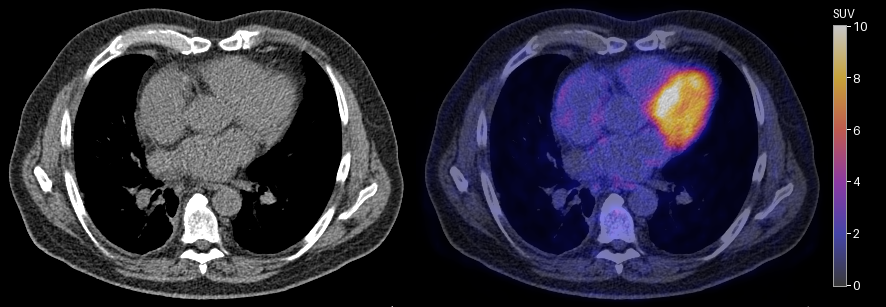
FDG PET/CT, transverse slice; left: CT; right: fused PET/CT.
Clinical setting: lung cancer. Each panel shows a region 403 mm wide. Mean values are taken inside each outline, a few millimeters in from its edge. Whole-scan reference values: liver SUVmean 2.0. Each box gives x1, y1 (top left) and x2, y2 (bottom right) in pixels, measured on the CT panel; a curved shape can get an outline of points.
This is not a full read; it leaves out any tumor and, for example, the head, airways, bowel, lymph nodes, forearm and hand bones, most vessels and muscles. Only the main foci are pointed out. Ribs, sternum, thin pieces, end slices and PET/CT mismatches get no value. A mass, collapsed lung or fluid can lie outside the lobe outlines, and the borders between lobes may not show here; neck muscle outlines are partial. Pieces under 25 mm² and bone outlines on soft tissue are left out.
Chest.
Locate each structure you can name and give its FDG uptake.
| Structure | Location | Uptake |
|---|---|---|
| left lower lobe | x1=232 y1=170 x2=334 y2=253 | SUVmean about 0.6, well below the liver |
| right lower lobe | x1=84 y1=178 x2=177 y2=253 | SUVmean about 0.7, well below the liver |
| right middle lobe | x1=75 y1=55 x2=151 y2=194 | SUVmean about 0.6, well below the liver |
| left upper lobe | x1=248 y1=53 x2=341 y2=179 | SUVmean about 0.5, well below the liver |
| myocardium | x1=228 y1=73 x2=296 y2=143 | SUVmean about 8.2, well above the liver |
| left atrium | x1=174 y1=132 x2=250 y2=177 | SUVmean about 1.7, similar to the liver |
| right atrium | x1=140 y1=77 x2=185 y2=139 | SUVmean about 2.0, similar to the liver |
| left ventricle | x1=252 y1=87 x2=280 y2=123 | SUVmean about 7.1, well above the liver |
| right ventricle | x1=183 y1=57 x2=265 y2=102 | SUVmean about 2.3, above the liver |
| aorta | x1=185 y1=98 x2=222 y2=131 and x1=212 y1=187 x2=240 y2=216 | SUVmean about 1.6, below the liver |
| left deep back muscles | x1=209 y1=261 x2=250 y2=277 | SUVmean about 0.9 |
| right deep back muscles | x1=152 y1=260 x2=197 y2=279 | SUVmean about 0.9 |
| left scapula | outline 372,184 376,185 375,192 366,198 349,216 340,218 343,213 354,205 360,192 | - |
| right scapula | x1=34 y1=168 x2=50 y2=190 | - |
| sternum | x1=190 y1=33 x2=239 y2=53 | - |
| vertebrae (parts of two levels) | x1=185 y1=193 x2=217 y2=242 and x1=180 y1=250 x2=224 y2=262 and x1=200 y1=264 x2=205 y2=273 | SUVmean about 1.9 |
| right ribs | outline 118,37 120,52 103,63 87,78 85,76 95,59 and x1=61 y1=113 x2=70 y2=147 and outline 67,173 79,196 86,225 97,244 74,208 68,190 | - |
| left ribs | x1=328 y1=69 x2=347 y2=125 and x1=337 y1=154 x2=348 y2=182 and outline 329,210 330,219 315,241 301,254 292,259 286,259 305,245 304,239 | - |